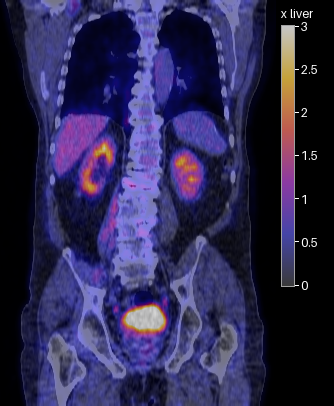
PET/CT with FDG, coronal slice; PET fused with CT.
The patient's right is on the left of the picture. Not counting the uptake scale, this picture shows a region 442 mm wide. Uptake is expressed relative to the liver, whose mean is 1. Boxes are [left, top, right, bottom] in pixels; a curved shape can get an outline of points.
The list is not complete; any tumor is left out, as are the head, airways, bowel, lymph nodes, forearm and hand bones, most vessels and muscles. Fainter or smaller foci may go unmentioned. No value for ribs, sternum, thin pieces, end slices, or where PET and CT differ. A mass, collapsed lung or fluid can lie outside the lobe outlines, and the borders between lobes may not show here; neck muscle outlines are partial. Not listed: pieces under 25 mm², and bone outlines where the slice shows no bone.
The plane lies in the back part of the trunk.
| Structure | Location | Uptake |
|---|---|---|
| urinary bladder | [145, 315, 164, 330] and [122, 319, 131, 327] | peak above 3 times the liver's mean, the top of the scale |
| left kidney | [170, 150, 203, 199] | mean uptake 1.5 times the liver's |
| right kidney | [78, 134, 115, 193] | mean uptake 1.7 times the liver's |
| liver | [53, 116, 107, 174] | here 1.1 times the whole liver's mean |
| left lower lobe | [164, 59, 222, 121] | mean uptake 0.3 times the liver's |
| right lower lobe | [61, 62, 136, 136] | mean uptake 0.4 times the liver's |
| right middle lobe | [66, 78, 83, 86] | - |
| left upper lobe | [158, 12, 216, 68] | mean uptake 0.2 times the liver's |
| right upper lobe | [67, 12, 139, 77] | mean uptake 0.2 times the liver's |
| spleen | [174, 109, 226, 155] | mean uptake 0.7 times the liver's |
| aorta | [154, 47, 173, 102] | mean uptake 0.7 times the liver's |
| left gluteus medius | [198, 244, 240, 324] | mean uptake 0.3 times the liver's |
| right gluteus medius | [42, 259, 72, 339] | mean uptake 0.4 times the liver's |
| left gluteus minimus | [195, 287, 206, 311] | - |
| right gluteus minimus | outline 77,290 82,297 79,321 74,330 70,330 69,333 59,333 69,324 | - |
| left psoas | [158, 184, 176, 243] | mean uptake 0.3 times the liver's |
| left iliacus | [176, 253, 192, 277] | - |
| right psoas | [98, 184, 118, 258] | mean uptake 0.8 times the liver's |
| right iliopsoas | [74, 259, 100, 286] | mean uptake 0.7 times the liver's |
| left ilium, acetabulum and ischium | outline 197,237 205,237 200,258 192,275 192,296 202,322 201,330 193,340 192,355 181,362 178,371 165,371 165,359 172,355 176,346 182,308 178,297 174,293 172,284 174,281 178,281 179,278 184,278 193,268 197,255 195,246 | mean uptake 0.3 times the liver's |
| right ilium, acetabulum and ischium | outline 67,247 79,277 86,281 87,284 91,284 92,287 103,290 100,314 107,334 110,352 118,362 121,362 125,369 123,377 113,377 105,362 100,361 95,353 82,343 78,333 78,325 83,311 83,294 78,281 72,274 70,265 67,264 62,255 62,250 66,250 | mean uptake 0.4 times the liver's |
| sacrum | [115, 259, 156, 286] | mean uptake 0.4 times the liver's |
| left femur | [201, 325, 236, 383] | mean uptake 0.1 times the liver's |
| right femur | [48, 334, 85, 405] | mean uptake 0.2 times the liver's |
| right humerus | [41, 0, 65, 8] | - |
| left scapula | outline 212,0 239,0 239,5 237,9 237,18 238,19 238,24 236,25 236,27 235,28 235,33 234,34 234,49 235,50 235,71 233,75 233,86 232,87 232,90 231,90 231,78 233,74 234,69 235,68 235,59 234,58 234,44 233,43 233,37 231,33 231,28 229,24 228,19 226,18 226,16 224,15 224,12 223,11 223,9 222,8 220,8 220,6 219,5 216,5 216,3 215,2 212,2 | mean uptake 0.4 times the liver's |
| right scapula | [41, 72, 48, 99] and [50, 3, 65, 15] | - |
| vertebrae (parts of 17 levels) | [118, 0, 140, 8] and [150, 0, 171, 8] and [136, 9, 158, 27] and [139, 28, 157, 43] and [142, 41, 157, 52] and [142, 53, 153, 65] and [141, 72, 150, 77] and [135, 78, 151, 90] and [133, 91, 152, 105] and [132, 106, 158, 121] and [132, 122, 159, 136] and [132, 137, 159, 152] and [128, 153, 159, 171] and [124, 172, 160, 190] and [119, 187, 156, 202] and [117, 203, 155, 221] and [117, 222, 153, 239] and [117, 240, 154, 261] | mean uptake 0.6 times the liver's |
| right ribs | [89, 16, 99, 21] and [130, 16, 133, 18] and [74, 25, 80, 30] and [68, 37, 73, 46] and [64, 53, 69, 58] and [61, 66, 66, 74] and [59, 81, 63, 90] and [57, 97, 62, 105] and [56, 119, 59, 127] and [51, 144, 53, 152] and [50, 175, 53, 183] | - |
| left ribs | [186, 6, 196, 11] and [162, 12, 167, 15] and [204, 16, 210, 21] and [212, 28, 218, 36] and [216, 41, 221, 49] and [218, 56, 222, 65] and [220, 72, 224, 80] and [222, 87, 225, 96] and [224, 106, 227, 118] and [230, 134, 233, 146] and [231, 172, 235, 180] | - |
Increased uptake in or close to the urinary bladder lies at [123, 306, 164, 330]; peak above 3 times the liver's mean, the top of the scale. On PET there is increased uptake at [176, 159, 184, 165], [189, 178, 193, 180] and [191, 166, 194, 168], in or next to the left kidney (brightest of these: peak uptake 2.4 times the liver's mean). On PET there is increased uptake at [86, 172, 88, 174], [86, 181, 93, 190] and [95, 144, 110, 158], in or next to the right kidney (brightest of these: peak uptake 2.9 times the liver's mean).